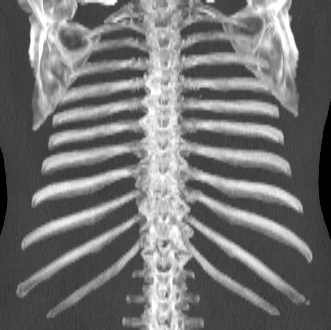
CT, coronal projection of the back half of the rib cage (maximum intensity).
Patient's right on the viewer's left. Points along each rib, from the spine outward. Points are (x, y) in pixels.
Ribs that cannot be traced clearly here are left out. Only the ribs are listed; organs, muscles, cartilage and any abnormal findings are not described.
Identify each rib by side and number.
Right 1st rib: (130, 11) (111, 18)
Right 2nd rib: (133, 25) (112, 27)
Right 3rd rib: (134, 43) (114, 44) (94, 51)
Right 4th rib: (135, 63) (114, 65) (93, 68)
Right 5th rib: (134, 84) (113, 87) (92, 90)
Right 6th rib: (133, 104) (112, 108) (91, 112)
Right 7th rib: (132, 125) (112, 128) (91, 133)
Right 8th rib: (133, 147) (112, 150) (92, 156)
Right 9th rib: (133, 171) (113, 175) (92, 183)
Right 10th rib: (134, 194) (113, 204) (93, 215)
Right 11th rib: (134, 219) (114, 232) (94, 244)
Right 12th rib: (136, 247) (115, 268) (94, 283)
Left 1st rib: (188, 8) (209, 10)
Left 2nd rib: (190, 19) (211, 19)
Left 3rd rib: (193, 39) (213, 36)
Left 4th rib: (194, 60) (214, 58) (235, 58)
Left 5th rib: (193, 83) (213, 83) (234, 83)
Left 6th rib: (191, 103) (212, 105) (233, 107)
Left 7th rib: (191, 124) (212, 125) (232, 127)
Left 8th rib: (191, 148) (212, 152) (233, 157)
Left 9th rib: (192, 173) (213, 180) (233, 187)
Left 10th rib: (192, 195) (213, 204) (234, 215)
Left 11th rib: (193, 221) (215, 236) (236, 250)
Left 12th rib: (194, 251) (215, 273) (236, 286)